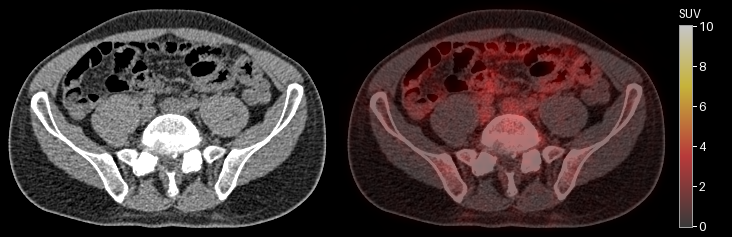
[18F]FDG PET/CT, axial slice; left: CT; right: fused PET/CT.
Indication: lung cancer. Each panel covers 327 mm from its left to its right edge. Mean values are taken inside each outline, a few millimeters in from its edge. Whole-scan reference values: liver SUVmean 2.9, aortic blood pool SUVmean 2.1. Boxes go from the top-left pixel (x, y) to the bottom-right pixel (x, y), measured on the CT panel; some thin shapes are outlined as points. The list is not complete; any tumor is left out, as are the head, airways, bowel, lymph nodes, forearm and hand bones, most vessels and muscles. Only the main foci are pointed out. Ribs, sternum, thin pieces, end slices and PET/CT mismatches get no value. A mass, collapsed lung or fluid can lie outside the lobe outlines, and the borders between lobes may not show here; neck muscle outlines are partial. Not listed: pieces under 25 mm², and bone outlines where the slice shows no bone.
Pelvic level.
[{"structure": "left paraspinal muscles", "location": "(179, 176) to (214, 209)", "uptake": "mean SUV 0.7"}, {"structure": "right paraspinal muscles", "location": "(129, 175) to (166, 209)", "uptake": "mean SUV 0.6"}, {"structure": "left gluteus medius", "location": "outline (299, 107) (303, 107) (305, 112) (305, 124) (288, 157) (262, 177) (241, 183) (239, 178) (250, 159) (289, 126)", "uptake": "mean SUV 0.6"}, {"structure": "right gluteus medius", "location": "outline (33, 119) (45, 132) (88, 162) (100, 178) (100, 186) (93, 186) (53, 163) (33, 134)", "uptake": "mean SUV 0.5"}, {"structure": "left psoas muscle", "location": "(198, 96) to (246, 135)", "uptake": "mean SUV 0.8"}, {"structure": "left iliacus muscle", "location": "outline (283, 95) (282, 112) (274, 126) (262, 137) (235, 146) (233, 139) (257, 124)", "uptake": "mean SUV 0.5"}, {"structure": "right psoas muscle", "location": "(93, 95) to (138, 143)", "uptake": "mean SUV 0.7"}, {"structure": "right iliacus muscle", "location": "outline (53, 108) (57, 108) (70, 124) (80, 128) (101, 149) (89, 149) (72, 140) (59, 127)", "uptake": "mean SUV 0.6"}, {"structure": "left iliac bone", "location": "outline (292, 82) (297, 82) (303, 90) (294, 114) (274, 137) (246, 159) (234, 188) (221, 200) (215, 184) (227, 156) (232, 150) (251, 147) (270, 134) (281, 117) (287, 87)", "uptake": "mean SUV 1.3"}, {"structure": "right iliac bone", "location": "outline (39, 90) (46, 92) (52, 118) (67, 138) (87, 152) (111, 156) (128, 187) (123, 200) (115, 200) (110, 195) (95, 167) (83, 155) (44, 126) (32, 107) (33, 95)", "uptake": "mean SUV 1.4"}, {"structure": "sacrum", "location": "(116, 148) to (157, 169) and (166, 145) to (201, 166) and (202, 145) to (225, 163) and (167, 173) to (174, 181)", "uptake": "mean SUV 1.2"}, {"structure": "vertebra", "location": "(142, 115) to (200, 144) and (182, 165) to (198, 172) and (142, 167) to (152, 172)", "uptake": "mean SUV 2.1"}]